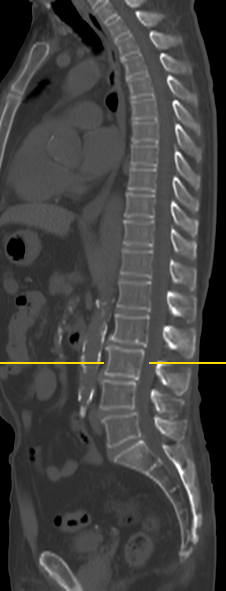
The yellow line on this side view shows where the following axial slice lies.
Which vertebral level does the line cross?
The line runs through the body of L3.
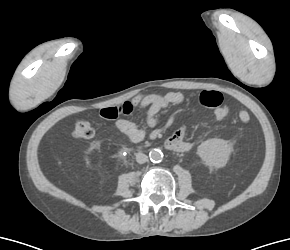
CT, axial slice, soft-tissue window.
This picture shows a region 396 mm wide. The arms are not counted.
Tissue areas on this L3 slice:
Subcutaneous fat: 102 cm², mean density -94 HU
Visceral fat: 253 cm², mean density -89 HU
Skeletal muscle: 129 cm², mean density 29 HU